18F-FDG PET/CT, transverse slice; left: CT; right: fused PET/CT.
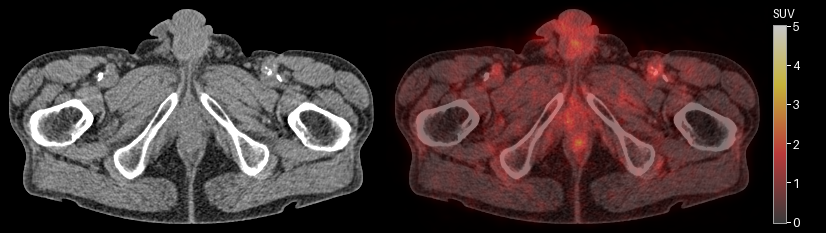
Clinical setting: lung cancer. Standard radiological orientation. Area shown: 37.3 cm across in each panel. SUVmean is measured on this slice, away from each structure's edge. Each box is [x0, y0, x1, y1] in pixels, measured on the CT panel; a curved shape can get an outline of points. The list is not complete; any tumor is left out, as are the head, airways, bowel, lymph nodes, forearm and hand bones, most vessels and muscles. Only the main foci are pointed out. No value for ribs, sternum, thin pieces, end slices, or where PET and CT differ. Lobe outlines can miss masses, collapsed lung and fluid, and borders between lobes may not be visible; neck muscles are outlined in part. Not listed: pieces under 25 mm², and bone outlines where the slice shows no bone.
Pelvic level.
Left gluteus maximus [208, 159, 350, 209]: SUVmean 0.5. Right gluteus maximus, [34, 156, 174, 209], SUVmean 0.5. The left iliopsoas is at [283, 90, 301, 107], SUVmean 0.8. The right iliopsoas is at [80, 87, 99, 106], SUVmean 0.7. Left inferior pubic (ischiopubic) ramus and ischium outline 198,91 210,96 240,133 265,145 267,161 256,175 243,172 234,144 200,101: SUVmean 0.6. The right inferior pubic (ischiopubic) ramus and ischium are at outline 172,93 177,94 176,104 148,142 142,162 144,169 128,178 115,166 115,151 127,147 148,127 160,105, SUVmean 0.7. The left femur is at [288, 102, 350, 151], SUVmean 0.3. The right femur is at [29, 99, 93, 147], SUVmean 0.3.